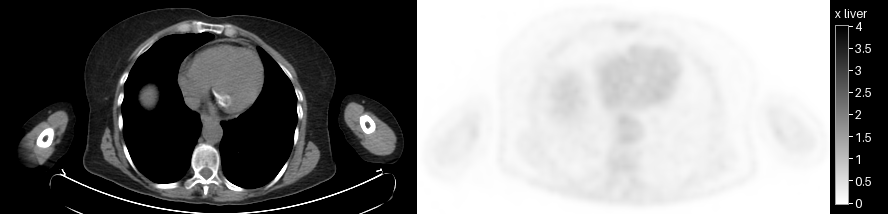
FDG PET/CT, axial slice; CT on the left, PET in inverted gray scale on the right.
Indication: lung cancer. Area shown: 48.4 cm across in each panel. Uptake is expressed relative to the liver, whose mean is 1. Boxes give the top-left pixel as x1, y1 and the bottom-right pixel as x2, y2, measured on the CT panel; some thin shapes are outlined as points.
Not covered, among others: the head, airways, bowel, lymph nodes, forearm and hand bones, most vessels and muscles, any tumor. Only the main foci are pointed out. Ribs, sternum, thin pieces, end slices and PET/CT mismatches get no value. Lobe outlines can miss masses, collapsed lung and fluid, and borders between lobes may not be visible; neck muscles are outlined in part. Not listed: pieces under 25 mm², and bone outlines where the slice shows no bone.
Chest.
[{"structure": "liver", "location": "x1=141 y1=87 x2=153 y2=103"}, {"structure": "left lower lobe", "location": "x1=220 y1=96 x2=297 y2=187", "uptake": "mean uptake 0.2 times the liver's"}, {"structure": "right lower lobe", "location": "x1=122 y1=73 x2=201 y2=182", "uptake": "mean uptake 0.3 times the liver's"}, {"structure": "right middle lobe", "location": "x1=125 y1=32 x2=213 y2=86", "uptake": "mean uptake 0.2 times the liver's"}, {"structure": "left upper lobe", "location": "x1=257 y1=47 x2=295 y2=100", "uptake": "mean uptake 0.1 times the liver's"}, {"structure": "myocardium", "location": "outline 245,51 251,51 260,58 264,68 263,86 249,107 237,113 229,113 223,106 234,107 254,92 259,80 257,61 250,55 243,56 219,85 218,100 213,93 213,82 235,57"}, {"structure": "right atrium", "location": "x1=177 y1=63 x2=210 y2=103", "uptake": "mean uptake 0.7 times the liver's"}, {"structure": "left ventricle", "location": "x1=218 y1=56 x2=258 y2=107", "uptake": "mean uptake 0.7 times the liver's"}, {"structure": "right ventricle", "location": "x1=194 y1=45 x2=246 y2=83", "uptake": "mean uptake 0.7 times the liver's"}, {"structure": "aorta", "location": "x1=202 y1=120 x2=222 y2=143", "uptake": "mean uptake 0.7 times the liver's"}, {"structure": "inferior vena cava", "location": "x1=184 y1=99 x2=199 y2=109"}, {"structure": "left deep back muscles", "location": "x1=209 y1=186 x2=240 y2=199", "uptake": "mean uptake 0.4 times the liver's"}, {"structure": "right deep back muscles", "location": "x1=174 y1=186 x2=201 y2=196"}, {"structure": "left humerus", "location": "x1=360 y1=115 x2=374 y2=132"}, {"structure": "right humerus", "location": "x1=37 y1=128 x2=53 y2=147", "uptake": "mean uptake 0.2 times the liver's"}, {"structure": "sternum", "location": "x1=196 y1=22 x2=225 y2=32"}, {"structure": "vertebrae (parts of two levels)", "location": "x1=185 y1=145 x2=221 y2=188 and x1=204 y1=186 x2=207 y2=193", "uptake": "mean uptake 0.6 times the liver's"}, {"structure": "right ribs", "location": "x1=138 y1=45 x2=149 y2=55 and x1=121 y1=73 x2=127 y2=84 and x1=118 y1=93 x2=122 y2=105 and x1=119 y1=116 x2=122 y2=129 and x1=124 y1=146 x2=135 y2=170 and x1=156 y1=183 x2=178 y2=187"}, {"structure": "left ribs", "location": "x1=281 y1=66 x2=291 y2=78 and x1=295 y1=90 x2=302 y2=100 and x1=297 y1=106 x2=302 y2=118 and x1=294 y1=128 x2=298 y2=144 and x1=268 y1=163 x2=286 y2=186 and x1=223 y1=179 x2=241 y2=190"}]